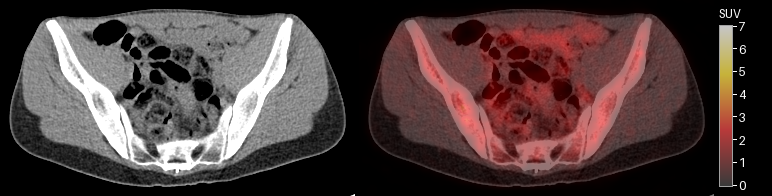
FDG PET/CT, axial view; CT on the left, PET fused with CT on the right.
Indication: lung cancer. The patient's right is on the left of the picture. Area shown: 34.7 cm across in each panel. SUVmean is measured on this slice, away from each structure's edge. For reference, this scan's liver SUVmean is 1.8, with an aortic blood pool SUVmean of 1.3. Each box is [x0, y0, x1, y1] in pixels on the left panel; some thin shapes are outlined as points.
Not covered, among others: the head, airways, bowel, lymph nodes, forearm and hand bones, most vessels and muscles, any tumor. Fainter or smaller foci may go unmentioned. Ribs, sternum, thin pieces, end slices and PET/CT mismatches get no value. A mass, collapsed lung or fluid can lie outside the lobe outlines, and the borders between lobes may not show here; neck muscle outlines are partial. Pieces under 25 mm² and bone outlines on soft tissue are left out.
Pelvic level.
Left iliac artery: [214, 62, 219, 68]. Right iliac artery: [126, 63, 131, 71]. The left iliac vein is at [214, 69, 222, 85]. Right iliac vein: [126, 72, 130, 79]. Left gluteus maximus, outline 302,118 310,120 310,127 304,133 269,142 238,156 259,132, SUVmean about 0.5. Right gluteus maximus, outline 40,118 54,118 94,135 133,165 122,164 84,145 51,138 38,125, SUVmean about 0.5. Left gluteus medius [262, 38, 324, 124]: SUVmean about 0.6. Right gluteus medius, outline 31,48 39,52 40,64 51,84 93,118 96,123 94,130 64,117 38,113 29,107 23,87 23,68, SUVmean about 0.6. Left gluteus minimus, outline 292,29 299,29 305,35 301,65 293,81 271,96 269,92 288,65, SUVmean about 0.6. Right gluteus minimus, outline 43,34 50,37 57,65 82,95 82,101 63,90 46,70 41,59, SUVmean about 0.8. Left iliopsoas, [220, 18, 281, 88], SUVmean about 0.9. Right iliopsoas, [69, 29, 125, 88], SUVmean about 0.8. Left ilium, outline 286,18 290,18 291,24 284,71 265,94 256,119 239,147 226,158 232,108 238,92 268,61, SUVmean about 1.8. The right ilium is at outline 49,20 54,20 64,32 79,64 110,91 124,128 125,151 122,153 98,127 83,92 61,70 57,46 46,25, SUVmean about 1.9. Sacrum, outline 228,108 231,110 222,154 225,158 221,162 198,162 193,167 175,171 174,168 165,170 161,165 132,161 122,109 133,134 141,140 149,155 159,159 157,145 208,137 217,130 220,118, SUVmean about 1.6.